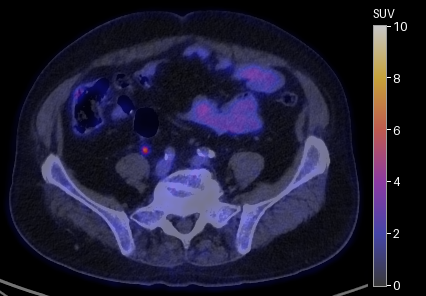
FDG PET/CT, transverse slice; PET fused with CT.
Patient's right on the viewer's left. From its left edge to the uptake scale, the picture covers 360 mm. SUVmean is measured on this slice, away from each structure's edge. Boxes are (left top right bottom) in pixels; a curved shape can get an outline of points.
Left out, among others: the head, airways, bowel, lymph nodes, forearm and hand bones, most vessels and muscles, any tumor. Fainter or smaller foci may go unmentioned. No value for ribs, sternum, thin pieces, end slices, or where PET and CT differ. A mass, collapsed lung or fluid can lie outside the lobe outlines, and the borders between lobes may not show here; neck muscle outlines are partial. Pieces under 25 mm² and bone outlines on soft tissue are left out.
Pelvis.
[{"structure": "left iliac artery", "location": "(197 147 214 157)"}, {"structure": "right iliac artery", "location": "(165 147 173 159)"}, {"structure": "left iliac vein", "location": "(191 156 208 166)"}, {"structure": "right iliac vein", "location": "(155 159 169 176)"}, {"structure": "left deep back muscles", "location": "(192 235 231 265)", "uptake": "SUVmean about 0.8"}, {"structure": "right deep back muscles", "location": "(138 236 179 265)", "uptake": "SUVmean about 0.7"}, {"structure": "left gluteus medius", "location": "(255 176 324 244)", "uptake": "SUVmean about 0.8"}, {"structure": "right gluteus medius", "location": "outline 44,186 54,188 95,215 108,228 112,243 107,245 54,214 44,198", "uptake": "SUVmean about 0.5"}, {"structure": "left iliacus", "location": "outline 299,147 302,157 293,178 272,195 257,201 248,200 246,197 251,191 274,180 289,166", "uptake": "SUVmean about 0.5"}, {"structure": "left psoas", "location": "(229 152 261 182)", "uptake": "SUVmean about 0.7"}, {"structure": "right psoas", "location": "(118 155 148 184)", "uptake": "SUVmean about 0.6"}, {"structure": "right iliacus", "location": "(89 192 118 207)"}, {"structure": "left ilium", "location": "outline 310,136 318,138 325,146 329,162 324,171 268,207 255,225 249,250 240,253 236,237 244,206 266,201 290,183 299,169", "uptake": "SUVmean about 1.3"}, {"structure": "right ilium", "location": "outline 50,155 58,158 72,182 89,198 124,213 133,242 127,255 121,252 112,230 98,214 43,177 42,166", "uptake": "SUVmean about 1.5"}, {"structure": "sacrum", "location": "(130 189 239 247)", "uptake": "SUVmean about 1.3"}, {"structure": "vertebra", "location": "(161 169 217 193)", "uptake": "SUVmean about 1.6"}]
There is increased uptake outside the named organs at (143 147 147 152) (peak SUV 6.2 in this picture).